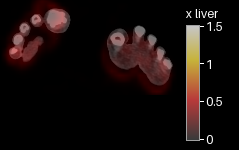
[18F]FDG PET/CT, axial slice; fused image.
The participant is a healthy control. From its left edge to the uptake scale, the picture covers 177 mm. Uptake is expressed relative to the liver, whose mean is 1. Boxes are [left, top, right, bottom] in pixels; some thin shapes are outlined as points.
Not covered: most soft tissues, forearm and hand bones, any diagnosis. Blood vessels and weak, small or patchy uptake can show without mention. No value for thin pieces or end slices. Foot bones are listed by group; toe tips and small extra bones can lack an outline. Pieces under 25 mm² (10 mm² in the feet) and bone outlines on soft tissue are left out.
Ankle or foot level.
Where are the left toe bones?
At [111, 32, 124, 47] and [158, 49, 170, 67] and [136, 27, 143, 37] and [149, 36, 154, 45].
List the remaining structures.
Right toe bones: [48, 10, 65, 26] and [32, 15, 39, 22] and [15, 35, 21, 43] and [21, 24, 26, 31]